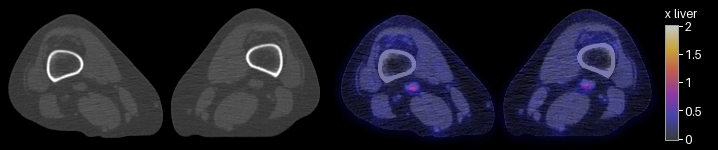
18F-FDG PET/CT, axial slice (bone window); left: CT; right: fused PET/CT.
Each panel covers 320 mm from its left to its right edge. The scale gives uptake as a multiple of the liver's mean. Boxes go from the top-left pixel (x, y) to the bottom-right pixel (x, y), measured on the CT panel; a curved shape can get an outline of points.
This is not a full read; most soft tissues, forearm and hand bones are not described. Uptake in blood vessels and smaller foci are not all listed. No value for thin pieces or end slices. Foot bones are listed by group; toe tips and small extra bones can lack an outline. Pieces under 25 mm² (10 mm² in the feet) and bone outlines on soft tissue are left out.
The slice passes through the thighs.
[{"structure": "left femur", "location": "(245, 43) to (282, 77)", "uptake": "mean uptake 0.1 times the liver's"}, {"structure": "right femur", "location": "(46, 49) to (83, 82)", "uptake": "mean uptake 0.1 times the liver's"}]